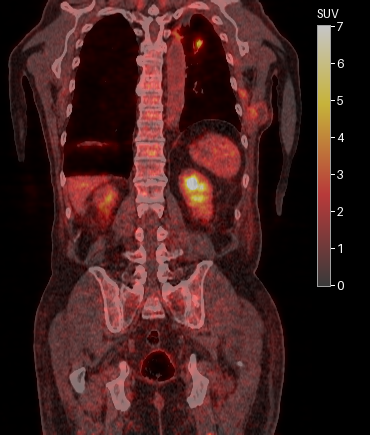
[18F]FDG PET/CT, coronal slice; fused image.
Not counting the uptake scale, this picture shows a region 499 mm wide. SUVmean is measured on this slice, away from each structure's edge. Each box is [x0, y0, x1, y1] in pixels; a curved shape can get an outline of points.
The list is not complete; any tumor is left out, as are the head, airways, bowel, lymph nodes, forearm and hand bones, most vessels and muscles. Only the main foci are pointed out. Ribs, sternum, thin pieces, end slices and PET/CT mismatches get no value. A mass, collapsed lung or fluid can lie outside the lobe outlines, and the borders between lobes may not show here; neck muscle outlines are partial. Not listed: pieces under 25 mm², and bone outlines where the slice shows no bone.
The plane lies in the back part of the trunk.
Left kidney [178, 169, 211, 218]: SUVmean 4.1. Right kidney: [93, 184, 116, 205]. The liver is at [68, 176, 105, 213], SUVmean 2.3. Left lower lobe [180, 17, 240, 130]: SUVmean 0.5. Right lower lobe [63, 52, 136, 175]: SUVmean 0.4. Right upper lobe [79, 15, 136, 68]: SUVmean 0.5. Spleen [189, 131, 240, 177]: SUVmean 2.2. Aorta, [166, 39, 185, 126], SUVmean 1.7. Left deep back muscles, [157, 0, 174, 10], SUVmean 1.6. Right deep back muscles [129, 0, 149, 14]: SUVmean 1.5. Left gluteus maximus [215, 304, 260, 434]: SUVmean 0.8. The right gluteus maximus is at [51, 311, 73, 374] and outline 65,388 75,399 80,410 99,426 100,434 77,434 70,407 63,396, SUVmean 0.8. Left gluteus medius, [205, 268, 240, 338], SUVmean 1.0. The right gluteus medius is at [65, 272, 104, 344] and [68, 349, 73, 357], SUVmean 0.8. Left psoas [167, 191, 181, 226]: SUVmean 0.9. The right psoas is at [115, 187, 133, 233], SUVmean 1.2. Left ilium, [186, 261, 211, 327], SUVmean 1.6. The left hip bone is at [187, 354, 207, 406], SUVmean 0.8. Right ilium [89, 266, 120, 331]: SUVmean 1.4. Right hip bone, [106, 362, 128, 410], SUVmean 1.0. Sacrum, [161, 281, 187, 323] and [119, 285, 142, 327] and [142, 298, 163, 318], SUVmean 1.5. Left femur at [238, 362, 241, 365]. Right femur, [70, 367, 83, 393], SUVmean 0.5. The left scapula is at outline 209,0 238,0 235,3 228,3 224,10 227,16 235,22 238,38 247,43 248,50 243,55 241,55 236,42 236,30 233,22 223,16 219,7, SUVmean 1.1. Right scapula, outline 63,2 73,9 82,9 92,2 93,5 87,12 83,12 78,17 72,33 67,37 66,50 59,64 59,76 57,78 53,72 52,64 64,50 65,37 75,23 75,17 65,8 62,8 61,4, SUVmean 1.2. Vertebrae (parts of 16 levels) [148, 6, 158, 14] and [156, 11, 172, 25] and [132, 13, 152, 27] and [143, 26, 151, 44] and [155, 26, 163, 46] and [142, 47, 163, 61] and [141, 62, 161, 76] and [139, 77, 161, 91] and [139, 94, 161, 106] and [137, 109, 163, 123] and [135, 124, 163, 140] and [134, 142, 164, 158] and [133, 161, 166, 179] and [134, 180, 164, 201] and [137, 204, 147, 216] and [151, 204, 163, 216] and [134, 227, 142, 239] and [157, 227, 167, 239] and [156, 244, 182, 261] and [123, 246, 144, 261] and [157, 262, 181, 280] and [121, 264, 146, 282]: SUVmean 1.9. Right ribs at [98, 7, 132, 21] and [82, 24, 91, 33] and [134, 28, 141, 35] and [76, 39, 81, 48] and [140, 43, 143, 50] and [72, 58, 79, 68] and [70, 81, 74, 91] and [67, 105, 71, 115] and [61, 131, 66, 143] and [60, 171, 64, 185] and [65, 208, 69, 216]. The left ribs are at [188, 2, 207, 8] and [173, 7, 182, 18] and [212, 17, 221, 23] and [164, 30, 169, 36] and [220, 34, 226, 40] and [164, 43, 165, 50] and [225, 54, 232, 65] and [230, 79, 235, 89] and [235, 105, 240, 115] and [241, 135, 246, 147] and [242, 174, 247, 186] and [235, 208, 238, 218].
Increased uptake in or close to the left kidney lies at [184, 174, 205, 192] and [190, 195, 205, 201]; highest among them: peak above SUV 7, the top of the scale. Increased uptake in or close to the right kidney lies at [107, 197, 109, 200]; peak SUV 4.3 in this picture.
A focus of increased uptake lies in the left lung field, in or next to the left lower lobe, at [195, 37, 201, 48]; peak SUV 4.8 in this picture. Focal uptake in the chest, left of the midline, at [173, 32, 179, 36]: peak SUV 3.5 in this picture. A focus of increased uptake lies in the chest, left of the midline, at [250, 109, 255, 115]; peak SUV 3.4 in this picture. There is a focus of increased uptake in the chest, left of the midline (peak SUV 3.2 in this picture), at [240, 90, 244, 96].